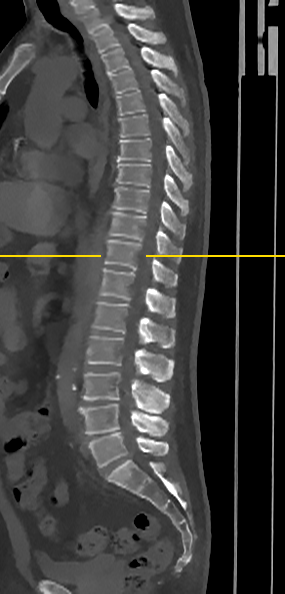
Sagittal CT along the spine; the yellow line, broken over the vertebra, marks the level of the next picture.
The line runs through the body of T11.
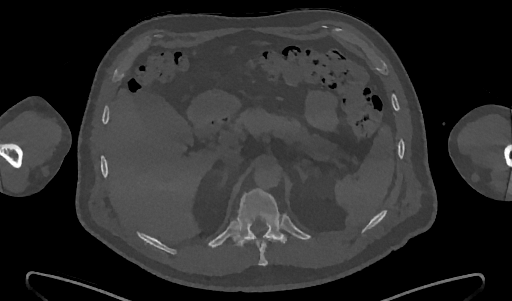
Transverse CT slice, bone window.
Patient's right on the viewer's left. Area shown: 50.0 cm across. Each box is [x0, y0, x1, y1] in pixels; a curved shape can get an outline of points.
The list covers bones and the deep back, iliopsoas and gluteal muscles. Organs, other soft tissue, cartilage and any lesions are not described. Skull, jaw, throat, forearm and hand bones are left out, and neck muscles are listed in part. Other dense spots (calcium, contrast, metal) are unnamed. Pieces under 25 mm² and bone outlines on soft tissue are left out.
Part of T10: [257, 242, 267, 266]. T11 vertebra: [232, 188, 287, 246]. Left 7th rib: [377, 61, 387, 73]. Left 8th rib at [392, 93, 399, 110]. The left 9th rib is at [398, 139, 404, 158]. Left 10th rib: [361, 210, 387, 232]. The left 11th rib is at [280, 215, 310, 239]. Right 7th rib: [112, 70, 123, 81]. Right 8th rib: [103, 105, 108, 122]. Right 9th rib: [101, 156, 106, 176]. Right 10th rib: [137, 231, 176, 253]. Right 11th rib at [208, 220, 236, 247]. Left humerus: [505, 144, 511, 166]. The right humerus is at [0, 142, 22, 167]. The left deep back muscles are at [268, 240, 342, 266]. Right deep back muscles: [186, 245, 257, 270].